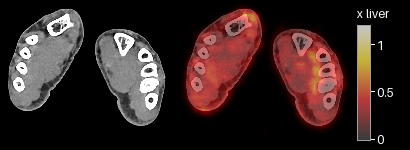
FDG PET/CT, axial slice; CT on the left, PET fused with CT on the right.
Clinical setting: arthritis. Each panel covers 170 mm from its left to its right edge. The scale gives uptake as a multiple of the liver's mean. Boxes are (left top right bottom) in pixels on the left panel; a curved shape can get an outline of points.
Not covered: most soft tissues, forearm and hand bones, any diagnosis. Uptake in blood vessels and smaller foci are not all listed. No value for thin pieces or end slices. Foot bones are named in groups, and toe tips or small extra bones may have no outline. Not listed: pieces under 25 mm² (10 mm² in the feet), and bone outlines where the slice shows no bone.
Ankle or foot level.
The left metatarsals are at outline 118,32 131,35 136,45 152,54 158,72 158,101 152,110 147,108 146,97 139,88 142,66 138,54 133,50 124,58 116,44 115,34, about 0.2 x liver. The right metatarsals are at outline 33,34 39,38 29,48 26,73 23,75 23,90 17,91 13,87 13,80 18,76 20,51 26,45 27,37 and (46 14 72 36), about 0.2 x liver.